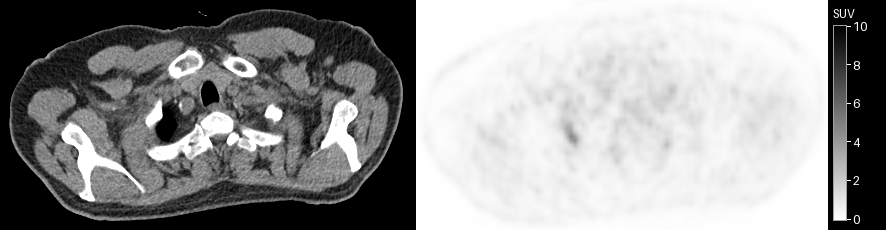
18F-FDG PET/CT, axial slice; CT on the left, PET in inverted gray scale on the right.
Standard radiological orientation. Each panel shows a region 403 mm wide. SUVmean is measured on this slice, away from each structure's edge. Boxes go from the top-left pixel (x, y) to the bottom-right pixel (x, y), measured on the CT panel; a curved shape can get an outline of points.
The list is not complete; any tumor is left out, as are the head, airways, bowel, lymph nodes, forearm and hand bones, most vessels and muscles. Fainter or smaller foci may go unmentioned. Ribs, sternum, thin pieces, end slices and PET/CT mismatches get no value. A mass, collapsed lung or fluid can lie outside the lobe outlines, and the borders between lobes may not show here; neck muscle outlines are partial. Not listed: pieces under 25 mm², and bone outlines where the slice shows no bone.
Lower neck and top of the chest.
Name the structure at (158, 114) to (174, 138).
Right upper lobe.
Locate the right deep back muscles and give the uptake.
At (184, 153) to (217, 181); SUVmean about 0.8.
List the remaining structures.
Vertebrae (parts of two levels): (201, 113) to (232, 133) and (227, 133) to (237, 141) and (186, 136) to (211, 158) and (238, 139) to (255, 150); SUVmean about 1.6
Right thyroid lobe: (186, 72) to (206, 94)
Left deep back muscles: (227, 150) to (255, 176); SUVmean about 0.9
Left ribs: (266, 106) to (280, 121) and (240, 128) to (280, 144)
Right scapula: outline (69, 124) (78, 126) (95, 152) (122, 166) (143, 186) (143, 191) (125, 173) (100, 167) (90, 178) (94, 200) (83, 198) (80, 194) (85, 182) (78, 166) (79, 152) (62, 137); SUVmean about 1.1
Right clavicle: (169, 50) to (202, 77); SUVmean about 1.4
Left thyroid lobe: (207, 71) to (231, 91); SUVmean about 0.9
Left clavicle: (222, 55) to (255, 76); SUVmean about 1.2
Right ribs: (146, 105) to (162, 127) and outline (197, 125) (201, 130) (200, 137) (190, 141) (171, 158) (158, 159) (150, 155) (149, 151) (153, 148) (179, 142) (192, 133)
Left scapula: outline (343, 100) (356, 108) (356, 115) (346, 127) (360, 164) (355, 171) (351, 171) (345, 153) (337, 145) (320, 149) (311, 156) (320, 149) (335, 107); SUVmean about 1.1
There is a focus of increased uptake in the lower neck, right of the midline, next to the right upper lobe and a right rib (peak SUV 4.6 in this picture), at (149, 125) to (161, 144).